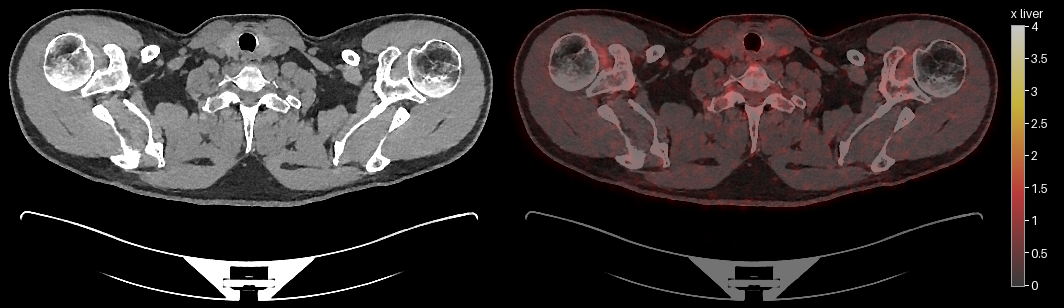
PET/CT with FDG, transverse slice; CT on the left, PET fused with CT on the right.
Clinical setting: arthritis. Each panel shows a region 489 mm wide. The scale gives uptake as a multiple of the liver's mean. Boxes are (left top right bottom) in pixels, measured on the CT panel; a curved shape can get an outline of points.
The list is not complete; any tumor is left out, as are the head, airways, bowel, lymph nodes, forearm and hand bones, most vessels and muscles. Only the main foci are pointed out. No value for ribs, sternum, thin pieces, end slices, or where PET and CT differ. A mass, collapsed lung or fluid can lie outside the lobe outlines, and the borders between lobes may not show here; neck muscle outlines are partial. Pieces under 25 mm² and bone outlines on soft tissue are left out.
Lower neck and top of the chest.
| Structure | Location | Uptake |
|---|---|---|
| left thyroid lobe | (257 34 271 56) | mean uptake 0.5 times the liver's |
| right thyroid lobe | (222 31 242 56) | mean uptake 0.4 times the liver's |
| left deep back muscles | (254 112 284 155) | mean uptake 0.3 times the liver's |
| right deep back muscles | (210 110 241 154) | mean uptake 0.3 times the liver's |
| left clavicle | (340 48 357 64) | - |
| right clavicle | (142 43 161 59) | - |
| left humerus | (407 38 460 97) | mean uptake 0.1 times the liver's |
| right humerus | (43 32 95 91) | mean uptake 0.1 times the liver's |
| left scapula | outline 404,77 425,95 425,102 409,100 406,104 408,119 393,130 384,131 386,129 380,123 364,126 354,135 350,156 341,157 337,166 337,146 347,143 352,132 384,102 381,94 384,81 387,78 399,81 and (363 135 386 171) and (380 48 397 68) | mean uptake 0.3 times the liver's |
| right scapula | outline 106,43 115,43 122,49 128,82 119,92 118,99 144,120 148,140 159,146 161,152 162,165 158,168 119,165 114,158 128,157 123,141 116,127 97,117 93,111 105,97 101,94 77,96 94,71 108,70 111,60 103,50 | mean uptake 0.3 times the liver's |
| vertebrae (parts of two levels) | (232 66 265 91) and outline 222,94 236,95 242,107 246,109 253,109 263,95 273,95 285,101 287,108 285,111 271,108 263,111 254,121 253,133 248,148 246,148 248,143 242,120 233,110 219,108 216,111 208,111 209,98 219,97 | mean uptake 0.5 times the liver's |
| left rib | (286 95 300 108) | - |